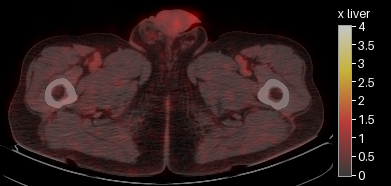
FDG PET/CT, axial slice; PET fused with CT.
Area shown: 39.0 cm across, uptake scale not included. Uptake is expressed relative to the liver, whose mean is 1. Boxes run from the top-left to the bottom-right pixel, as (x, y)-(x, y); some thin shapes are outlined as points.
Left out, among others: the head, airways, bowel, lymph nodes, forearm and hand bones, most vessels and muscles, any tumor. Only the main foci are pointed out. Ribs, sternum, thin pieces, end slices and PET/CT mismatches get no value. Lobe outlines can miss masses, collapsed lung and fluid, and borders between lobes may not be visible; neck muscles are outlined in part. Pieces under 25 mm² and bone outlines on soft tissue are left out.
Upper thighs.
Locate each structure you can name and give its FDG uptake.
Structures:
- Left gluteus maximus: (199, 112)-(287, 160); about 0.3 x liver
- Right gluteus maximus: (43, 115)-(134, 159); about 0.3 x liver
- Left femur: (258, 79)-(288, 109); about 0.3 x liver
- Right femur: (45, 78)-(77, 107); about 0.4 x liver